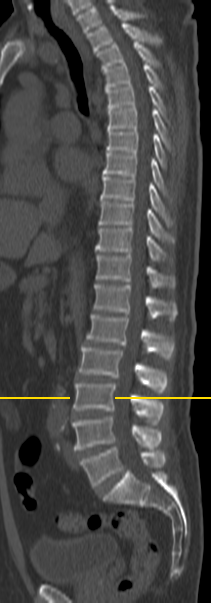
The yellow line on this side view shows where the following axial slice lies.
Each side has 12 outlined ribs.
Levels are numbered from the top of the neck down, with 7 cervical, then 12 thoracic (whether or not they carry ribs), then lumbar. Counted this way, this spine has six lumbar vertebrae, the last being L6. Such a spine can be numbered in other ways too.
The slice is at L4.
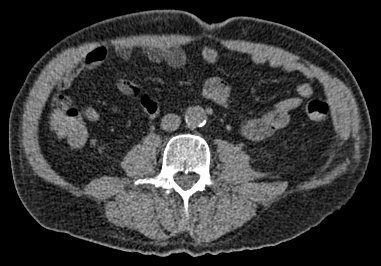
Transverse CT slice, soft-tissue window.
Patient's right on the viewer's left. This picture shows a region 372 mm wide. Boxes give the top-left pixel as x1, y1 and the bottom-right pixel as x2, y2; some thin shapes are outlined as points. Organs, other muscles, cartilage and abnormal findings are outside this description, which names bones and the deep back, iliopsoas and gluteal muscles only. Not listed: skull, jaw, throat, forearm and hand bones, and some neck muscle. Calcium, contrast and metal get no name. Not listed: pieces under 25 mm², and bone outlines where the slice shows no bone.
Labeled structures:
L4 vertebra: x1=136 y1=134 x2=209 y2=207
Left deep back muscles: x1=191 y1=189 x2=252 y2=238
Right deep back muscles: x1=108 y1=188 x2=181 y2=238
Left psoas: x1=216 y1=142 x2=250 y2=181
Right psoas: x1=124 y1=135 x2=160 y2=176